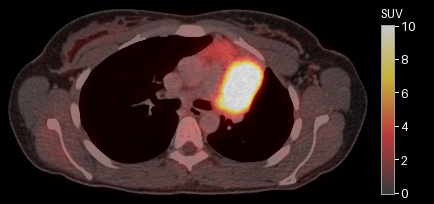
FDG PET/CT, axial view; fused image.
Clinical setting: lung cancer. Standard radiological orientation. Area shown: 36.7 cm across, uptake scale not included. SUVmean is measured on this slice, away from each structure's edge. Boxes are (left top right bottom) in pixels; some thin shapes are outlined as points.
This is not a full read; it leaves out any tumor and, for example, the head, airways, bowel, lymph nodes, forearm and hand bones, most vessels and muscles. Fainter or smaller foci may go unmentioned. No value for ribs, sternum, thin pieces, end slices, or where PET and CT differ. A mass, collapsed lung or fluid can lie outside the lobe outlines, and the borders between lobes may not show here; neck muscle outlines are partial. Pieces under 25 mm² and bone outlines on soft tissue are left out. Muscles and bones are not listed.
Thoracic level.
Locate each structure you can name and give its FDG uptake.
On this slice:
Left lower lobe: (208 118 273 160); SUVmean 0.5
Right lower lobe: (90 112 176 162); SUVmean 0.4
Left upper lobe: (240 69 292 151); SUVmean 0.5
Right upper lobe: (79 37 210 136); SUVmean 0.5
Aorta: (177 57 204 85) and (199 110 219 133); SUVmean 1.4
Pulmonary artery: (180 63 221 99)
Increased uptake in the chest, left of the midline, next to the left upper lobe and the pulmonary artery covers (201 41 265 119) (peak above SUV 10, the top of the scale).